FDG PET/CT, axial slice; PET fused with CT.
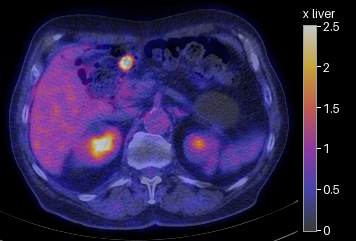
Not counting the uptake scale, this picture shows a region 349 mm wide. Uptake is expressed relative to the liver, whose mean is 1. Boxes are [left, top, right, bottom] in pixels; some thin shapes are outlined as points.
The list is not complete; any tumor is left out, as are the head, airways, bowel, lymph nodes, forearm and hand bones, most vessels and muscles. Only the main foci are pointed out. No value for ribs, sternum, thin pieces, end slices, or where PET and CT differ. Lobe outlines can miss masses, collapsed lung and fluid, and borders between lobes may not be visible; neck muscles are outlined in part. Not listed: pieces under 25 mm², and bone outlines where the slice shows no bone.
The slice passes through the abdomen.
The left adrenal gland is at [174, 108, 188, 117]. Left kidney [183, 134, 218, 162]: mean uptake 1.1 times the liver's. Right kidney [74, 122, 120, 167]: mean uptake 1.3 times the liver's. The liver is at [30, 47, 113, 175], mean uptake on this slice 1.0 times the whole liver's mean. The pancreas is at [123, 75, 150, 97]. Spleen at [204, 134, 264, 174]. Aorta, [144, 108, 169, 133], mean uptake 0.8 times the liver's. Inferior vena cava: [111, 108, 137, 120]. The portal and splenic vein is at [165, 88, 184, 102] and [146, 84, 151, 88]. Left deep back muscles [157, 184, 216, 212]: mean uptake 0.4 times the liver's. Right deep back muscles, [95, 187, 146, 216], mean uptake 0.5 times the liver's. The vertebrae (parts of two levels) are at [129, 132, 169, 150] and [129, 159, 168, 169] and [141, 177, 160, 203]. The right ribs are at [31, 66, 38, 77] and [23, 105, 27, 122] and [33, 164, 46, 179] and [110, 178, 127, 186] and [78, 195, 94, 200]. Left ribs: [265, 87, 271, 103] and [268, 135, 274, 150] and [178, 176, 206, 186] and [229, 177, 247, 189].
Increased uptake in or close to the right kidney lies at [92, 136, 110, 153]; peak over 2.5 x liver, where the scale ends.
Further areas of uptake in the abdomen or pelvis: [120, 56, 132, 68]; peak over 2.5 x liver, where the scale ends.